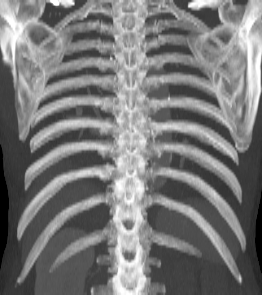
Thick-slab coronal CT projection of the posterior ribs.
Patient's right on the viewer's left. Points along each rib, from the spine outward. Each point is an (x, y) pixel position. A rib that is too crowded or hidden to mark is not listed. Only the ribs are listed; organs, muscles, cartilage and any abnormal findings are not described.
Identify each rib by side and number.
Right 1st rib: (80, 17)
Right 2nd rib: (58, 25)
Left 2nd rib: (199, 22)
Right 3rd rib: (100, 26) (79, 26)
Left 3rd rib: (158, 27)
Right 4th rib: (100, 46) (79, 45)
Left 4th rib: (158, 40) (179, 39)
Right 5th rib: (101, 63) (80, 63) (60, 69)
Left 5th rib: (159, 61) (180, 58)
Right 6th rib: (102, 80) (81, 81) (60, 87)
Left 6th rib: (160, 80) (181, 78) (202, 83)
Right 7th rib: (102, 103) (81, 99) (60, 105)
Left 7th rib: (160, 103) (181, 102) (202, 107)
Right 8th rib: (102, 125) (81, 123) (60, 127)
Left 8th rib: (160, 128) (181, 125) (202, 133)
Right 9th rib: (102, 147) (81, 146) (60, 152)
Left 9th rib: (160, 147) (181, 148) (202, 158)
Right 10th rib: (101, 171) (80, 173) (59, 182)
Left 10th rib: (160, 170) (180, 175) (200, 186)
Right 11th rib: (100, 198) (78, 207) (57, 222)
Left 11th rib: (158, 199) (178, 206) (199, 220)
Right 12th rib: (99, 236) (79, 245) (58, 260)
Left 12th rib: (157, 238) (178, 244) (199, 253)